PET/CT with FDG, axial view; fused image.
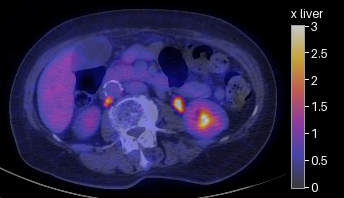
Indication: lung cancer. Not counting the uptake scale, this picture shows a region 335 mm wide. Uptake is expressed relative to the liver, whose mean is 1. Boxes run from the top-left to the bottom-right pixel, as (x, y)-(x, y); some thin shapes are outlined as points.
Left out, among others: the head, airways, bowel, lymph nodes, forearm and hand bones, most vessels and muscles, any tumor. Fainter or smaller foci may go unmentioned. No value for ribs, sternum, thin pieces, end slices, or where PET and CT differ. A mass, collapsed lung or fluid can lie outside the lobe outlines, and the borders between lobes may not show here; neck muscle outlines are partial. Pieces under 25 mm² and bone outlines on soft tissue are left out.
The slice passes through the abdomen.
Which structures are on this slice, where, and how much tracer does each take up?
Anatomy and uptake:
Gallbladder: (72, 38)-(109, 67); mean uptake 0.5 times the liver's
Left kidney: (183, 99)-(229, 137); mean uptake 1.2 times the liver's
Right kidney: (73, 107)-(99, 138); mean uptake 1.0 times the liver's
Liver: (37, 48)-(75, 132); mean uptake on this slice 1.0 times the whole liver's mean
Pancreas: (119, 67)-(134, 73)
Aorta: (104, 80)-(122, 97); mean uptake 0.7 times the liver's
Inferior vena cava: (131, 81)-(140, 84)
Left deep back muscles: (149, 139)-(195, 166); mean uptake 0.3 times the liver's
Right deep back muscles: (83, 149)-(139, 172); mean uptake 0.4 times the liver's
Left psoas: (159, 103)-(180, 127); mean uptake 0.2 times the liver's
Right psoas: (101, 113)-(113, 139)
Vertebrae (parts of two levels): outline (127, 98) (136, 98) (148, 105) (153, 113) (153, 124) (159, 129) (172, 132) (158, 130) (155, 133) (154, 146) (147, 135) (138, 140) (132, 138) (126, 143) (126, 153) (120, 140) (102, 149) (119, 136) (120, 132) (110, 112) and (140, 137)-(151, 146) and (128, 140)-(137, 150) and (141, 156)-(146, 165); mean uptake 0.6 times the liver's
Left rib: (221, 136)-(227, 141)
Increased uptake in or close to the left kidney lies at (173, 98)-(182, 110) and (199, 112)-(210, 127); brightest of these: peak above 3 times the liver's mean, the top of the scale.
There is increased uptake at (106, 99)-(109, 103) (peak uptake 2.6 times the liver's mean).